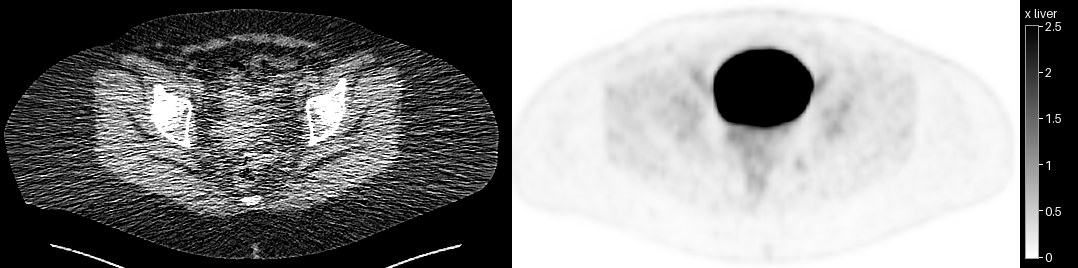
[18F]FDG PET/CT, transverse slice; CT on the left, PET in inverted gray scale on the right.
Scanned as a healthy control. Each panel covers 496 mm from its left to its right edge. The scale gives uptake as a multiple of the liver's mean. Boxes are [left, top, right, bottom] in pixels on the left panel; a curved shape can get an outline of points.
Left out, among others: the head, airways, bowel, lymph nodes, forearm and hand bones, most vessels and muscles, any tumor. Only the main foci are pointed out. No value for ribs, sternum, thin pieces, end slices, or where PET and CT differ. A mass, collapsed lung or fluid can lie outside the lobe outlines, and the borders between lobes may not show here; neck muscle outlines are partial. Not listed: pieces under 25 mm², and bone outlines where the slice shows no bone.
Pelvis.
Left external iliac or femoral artery at [306, 71, 317, 84]. The right external iliac or femoral artery is at [180, 71, 190, 79]. The left external iliac or femoral vein is at [294, 77, 308, 95]. Right external iliac or femoral vein: [189, 77, 203, 93]. Left gluteus maximus, outline 391,134 394,134 394,156 382,169 313,206 302,209 274,206 275,197 289,185, mean uptake 0.2 times the liver's. Right gluteus maximus, outline 101,136 188,174 220,194 228,202 227,210 219,215 197,212 126,180 101,158, mean uptake 0.2 times the liver's. Left gluteus medius [349, 79, 397, 146]: mean uptake 0.3 times the liver's. Right gluteus medius [95, 87, 143, 150]: mean uptake 0.4 times the liver's. Left gluteus minimus, [340, 79, 368, 136], mean uptake 0.3 times the liver's. Right gluteus minimus, outline 132,88 136,90 143,109 162,138 149,135 132,115 129,110 129,93, mean uptake 0.3 times the liver's. Left iliopsoas [314, 56, 359, 90]: mean uptake 0.3 times the liver's. The right iliopsoas is at [141, 62, 188, 96], mean uptake 0.4 times the liver's. Left ilium and acetabulum, [306, 77, 347, 146], mean uptake 0.6 times the liver's. The right ilium and acetabulum are at [151, 84, 191, 147], mean uptake 0.6 times the liver's. Sacrum at [240, 196, 260, 204].
There is increased uptake at [202, 49, 301, 127] (peak above 2.5 times the liver's mean, the top of the scale).